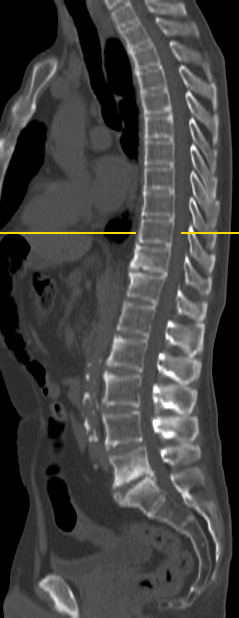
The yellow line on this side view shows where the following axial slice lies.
The line crosses the T10 vertebral body.
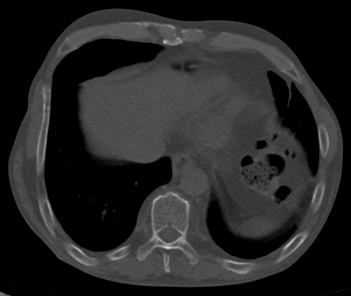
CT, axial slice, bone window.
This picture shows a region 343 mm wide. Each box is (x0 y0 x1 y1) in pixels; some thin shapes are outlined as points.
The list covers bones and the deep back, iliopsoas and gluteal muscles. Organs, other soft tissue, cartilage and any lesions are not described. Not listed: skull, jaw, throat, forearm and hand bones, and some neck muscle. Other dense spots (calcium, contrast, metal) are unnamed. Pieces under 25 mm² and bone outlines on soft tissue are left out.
Part of T9: (164 254 169 271). T10 vertebra at (137 192 198 263). The left 6th rib is at (282 61 301 83). The left 7th rib is at (319 126 327 157). Left 8th rib at (311 183 324 211). Left 9th rib at (274 232 306 263). Left 10th rib at (217 258 252 273). Right 6th rib at (57 41 76 55). Right 7th rib: (37 129 46 172). Right 8th rib: (39 200 55 234). The right 9th rib is at (68 244 96 265). Right 10th rib at (108 246 129 259). Sternum at (163 26 182 44). The left deep back muscles are at (171 255 219 277). Right deep back muscles: (119 254 161 274).